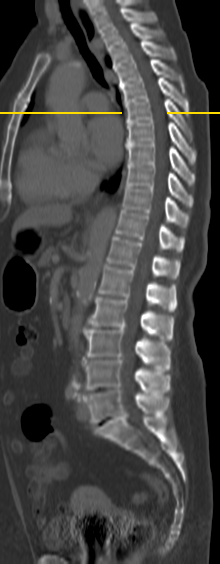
Sagittal CT along the spine; the yellow line, broken over the vertebra, marks the level of the next picture.
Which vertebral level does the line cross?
The line crosses the T6 vertebral body.
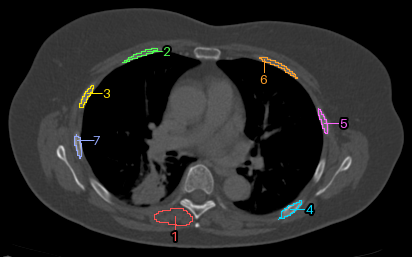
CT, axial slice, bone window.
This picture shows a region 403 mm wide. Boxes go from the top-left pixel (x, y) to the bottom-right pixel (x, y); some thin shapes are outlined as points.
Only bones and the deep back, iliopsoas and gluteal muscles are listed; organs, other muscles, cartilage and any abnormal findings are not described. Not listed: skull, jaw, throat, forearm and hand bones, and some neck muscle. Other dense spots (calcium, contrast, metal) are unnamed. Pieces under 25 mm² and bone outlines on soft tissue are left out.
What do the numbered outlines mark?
1: right deep back muscles
2: right 3rd rib
3: right 4th rib
4: left 6th rib
5: left 4th rib
6: left 3rd rib
7: right 5th rib
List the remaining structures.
T6 vertebra: (184, 165) to (213, 193) and (181, 199) to (215, 218)
Left 5th rib: (315, 160) to (324, 182)
Right 6th rib: (91, 179) to (110, 202)
Sternum: (194, 47) to (220, 59)
Left scapula: (317, 156) to (351, 194)
Right scapula: (56, 145) to (83, 188)
Left deep back muscles: (202, 210) to (238, 229)